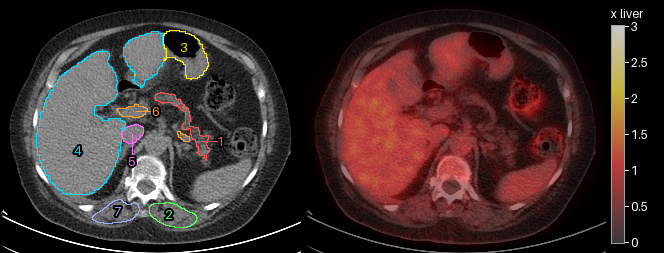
FDG PET/CT, transverse slice; left: CT; right: fused PET/CT.
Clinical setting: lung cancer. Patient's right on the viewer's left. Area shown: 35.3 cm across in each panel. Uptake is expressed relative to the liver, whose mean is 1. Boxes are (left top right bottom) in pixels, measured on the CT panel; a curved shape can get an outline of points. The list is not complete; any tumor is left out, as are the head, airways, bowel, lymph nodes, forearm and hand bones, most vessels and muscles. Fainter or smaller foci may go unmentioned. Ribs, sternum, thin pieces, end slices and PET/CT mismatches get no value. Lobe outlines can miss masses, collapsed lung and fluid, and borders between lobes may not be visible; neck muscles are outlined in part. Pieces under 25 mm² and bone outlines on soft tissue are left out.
The slice passes through the abdomen.
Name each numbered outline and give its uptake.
1: pancreas
2: left deep back muscles, mean uptake 0.4 times the liver's
3: stomach, mean uptake 0.4 times the liver's
4: liver, here 1.1 times the whole liver's mean
5: inferior vena cava, mean uptake 1.0 times the liver's
6: portal and splenic vein
7: right deep back muscles, mean uptake 0.5 times the liver's
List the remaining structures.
Left adrenal gland: (176 142 182 156)
Right adrenal gland: (118 144 133 161)
Spleen: (191 158 252 202); mean uptake 0.8 times the liver's
Aorta: (145 134 166 155); mean uptake 0.8 times the liver's
Vertebra: (127 156 164 202); mean uptake 1.0 times the liver's
Right ribs: (33 111 36 127) and (36 166 47 182) and (79 206 92 210)
Left ribs: (263 121 266 136) and (243 169 256 186) and (162 186 173 199) and (204 203 218 210)